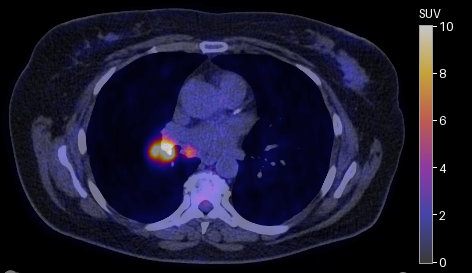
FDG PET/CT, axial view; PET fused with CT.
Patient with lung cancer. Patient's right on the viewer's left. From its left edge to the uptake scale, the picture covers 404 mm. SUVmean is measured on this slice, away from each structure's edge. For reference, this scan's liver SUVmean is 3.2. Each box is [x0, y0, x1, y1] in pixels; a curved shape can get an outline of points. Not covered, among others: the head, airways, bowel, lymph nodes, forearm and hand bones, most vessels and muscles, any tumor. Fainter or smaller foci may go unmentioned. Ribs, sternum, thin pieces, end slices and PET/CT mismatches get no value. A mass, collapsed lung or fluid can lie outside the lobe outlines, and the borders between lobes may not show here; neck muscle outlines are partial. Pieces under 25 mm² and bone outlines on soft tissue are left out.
The slice passes through the chest.
On this slice:
Lower lobe of the left lung: [233, 123, 332, 225]; mean SUV 0.7, well below the liver
Lower lobe of the right lung: [90, 143, 193, 222]; mean SUV 0.6, well below the liver
Middle lobe of the right lung: [99, 109, 170, 143]; mean SUV 0.4, well below the liver
Upper lobe of the left lung: [213, 55, 329, 145]; mean SUV 0.6, well below the liver
Upper lobe of the right lung: [87, 52, 206, 151]; mean SUV 0.5, well below the liver
Left atrium: [191, 121, 240, 153]; mean SUV 1.7, below the liver
Aorta: [181, 84, 218, 117] and [216, 157, 238, 177]; mean SUV 1.7, below the liver
Right ventricular outflow tract where it becomes the main pulmonary artery: [217, 72, 244, 105]
Pulmonary artery: [164, 137, 175, 146]
Left paraspinal muscles: [208, 221, 247, 242]; mean SUV 0.9
Right paraspinal muscles: [165, 221, 200, 240]; mean SUV 1.0
Left scapula: [334, 163, 355, 197]
Right scapula: outline 62,146 65,147 66,157 80,186 86,193 85,196 77,190 70,171 59,159 58,150
Sternum: [200, 42, 226, 52]
Vertebrae (parts of two levels): [177, 174, 235, 225] and [202, 221, 207, 231]; mean SUV 2.1
Right ribs: [148, 47, 156, 53] and [94, 69, 113, 94] and [79, 131, 86, 154] and [90, 181, 110, 213] and outline 186,194 189,197 189,205 173,224 163,228 147,228 150,224 173,214 183,203
Left ribs: [298, 64, 320, 85] and [333, 114, 341, 134] and [322, 166, 333, 196] and outline 226,193 229,193 228,203 244,220 259,226 286,226 286,230 259,233 237,225 221,203
A focus of increased uptake lies in the right lung field, at [148, 137, 177, 163]; peak above the display maximum of SUV 10. There is a focus of increased uptake in the chest, right of the midline, next to the left atrium (SUV up to 6.8 here), at [184, 147, 194, 157].